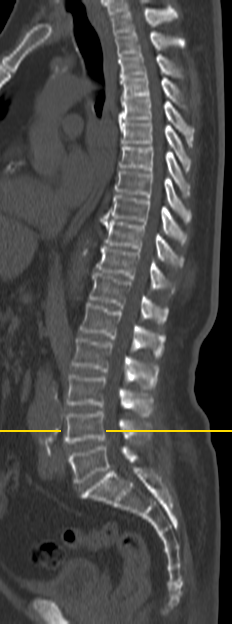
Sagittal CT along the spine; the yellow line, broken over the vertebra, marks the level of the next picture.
Level: L4.
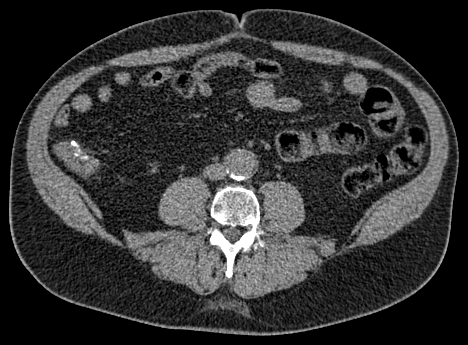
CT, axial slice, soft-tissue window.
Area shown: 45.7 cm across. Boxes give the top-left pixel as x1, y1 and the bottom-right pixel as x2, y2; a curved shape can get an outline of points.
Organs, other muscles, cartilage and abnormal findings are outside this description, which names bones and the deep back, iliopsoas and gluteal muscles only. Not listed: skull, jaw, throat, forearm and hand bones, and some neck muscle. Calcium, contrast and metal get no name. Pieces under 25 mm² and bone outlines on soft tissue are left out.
[{"structure": "L4 vertebra", "location": "x1=210 y1=187 x2=258 y2=277"}, {"structure": "left deep back muscles", "location": "x1=236 y1=242 x2=314 y2=295"}, {"structure": "right deep back muscles", "location": "x1=151 y1=239 x2=223 y2=291"}, {"structure": "left psoas", "location": "x1=262 y1=182 x2=303 y2=231"}, {"structure": "right psoas", "location": "x1=162 y1=178 x2=207 y2=224"}]